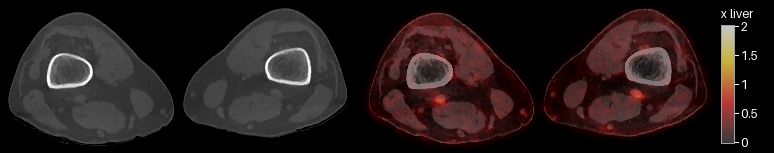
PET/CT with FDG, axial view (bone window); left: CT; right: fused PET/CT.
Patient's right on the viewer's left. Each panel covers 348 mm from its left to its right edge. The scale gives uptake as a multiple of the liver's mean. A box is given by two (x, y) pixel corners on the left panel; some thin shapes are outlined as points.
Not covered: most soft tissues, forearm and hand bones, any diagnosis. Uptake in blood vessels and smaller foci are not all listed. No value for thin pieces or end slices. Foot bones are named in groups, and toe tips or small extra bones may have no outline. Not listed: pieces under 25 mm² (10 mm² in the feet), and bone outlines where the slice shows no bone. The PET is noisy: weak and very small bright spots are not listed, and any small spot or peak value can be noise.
Thighs.
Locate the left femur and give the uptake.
At (265, 47)-(312, 84); mean uptake 0.1 times the liver's.
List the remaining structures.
Right femur: (46, 52)-(92, 87); mean uptake 0.1 times the liver's